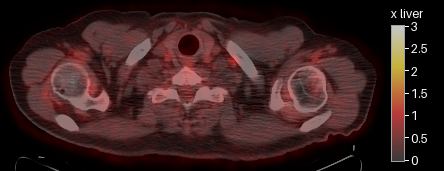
18F-FDG PET/CT, axial view; fused image.
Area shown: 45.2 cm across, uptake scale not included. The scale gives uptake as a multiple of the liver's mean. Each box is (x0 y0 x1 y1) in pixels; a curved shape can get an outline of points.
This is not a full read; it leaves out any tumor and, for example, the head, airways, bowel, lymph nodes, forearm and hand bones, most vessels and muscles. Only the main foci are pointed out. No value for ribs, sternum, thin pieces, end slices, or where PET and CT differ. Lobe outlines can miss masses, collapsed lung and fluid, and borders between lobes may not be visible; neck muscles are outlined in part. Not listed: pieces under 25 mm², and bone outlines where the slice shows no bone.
Level of the lower cervical spine.
Anatomy and uptake:
Left thyroid lobe: (203 38 213 56)
Right thyroid lobe: (164 35 176 60)
Left deep back muscles (part): (193 102 217 130); mean uptake 0.4 times the liver's
Right deep back muscles (part): (156 102 180 127); mean uptake 0.4 times the liver's
Left clavicle: outline 229,42 236,45 249,59 257,74 254,78 246,73 231,54 228,48
Right clavicle: (127 40 149 65)
Left humerus: (288 66 327 112); mean uptake 0.3 times the liver's
Right humerus: (52 62 89 103); mean uptake 0.3 times the liver's
Left scapula: (269 81 294 111) and (302 111 329 130); mean uptake 0.4 times the liver's
Right scapula: (73 92 108 110) and (56 115 77 130); mean uptake 0.4 times the liver's
Vertebrae (parts of two levels): (160 67 209 85) and (196 88 222 102) and (152 89 177 102); mean uptake 0.6 times the liver's
Right rib: (148 89 155 96)